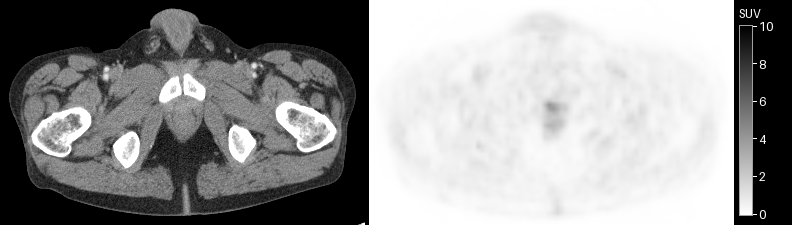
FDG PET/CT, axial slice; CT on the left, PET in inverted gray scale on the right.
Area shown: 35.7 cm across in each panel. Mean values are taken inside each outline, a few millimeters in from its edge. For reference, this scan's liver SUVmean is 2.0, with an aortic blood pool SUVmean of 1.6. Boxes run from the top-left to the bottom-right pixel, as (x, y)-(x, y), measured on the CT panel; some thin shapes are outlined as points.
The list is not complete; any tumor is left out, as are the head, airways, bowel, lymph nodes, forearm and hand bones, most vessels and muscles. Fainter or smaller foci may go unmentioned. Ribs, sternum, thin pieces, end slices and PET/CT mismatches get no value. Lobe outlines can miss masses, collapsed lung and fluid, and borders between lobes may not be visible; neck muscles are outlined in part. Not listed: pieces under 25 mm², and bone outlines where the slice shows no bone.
Pelvis.
Left gluteus maximus (200, 152)-(330, 196): SUVmean 0.6. Right gluteus maximus (40, 157)-(170, 198): SUVmean 0.6. Left iliopsoas (265, 75)-(296, 97): SUVmean 0.7. Right iliopsoas (72, 80)-(99, 104): SUVmean 0.9. Left ischium, (229, 125)-(254, 162), SUVmean 0.9. Left pubic body, (183, 72)-(205, 101), SUVmean 1.1. The right ischium is at (114, 132)-(139, 167), SUVmean 0.6. Right pubic body, (160, 77)-(180, 104), SUVmean 0.9. Left femur (275, 101)-(335, 151): SUVmean 0.4. The right femur is at (32, 107)-(91, 156), SUVmean 0.4.